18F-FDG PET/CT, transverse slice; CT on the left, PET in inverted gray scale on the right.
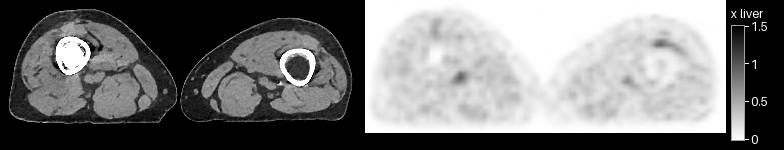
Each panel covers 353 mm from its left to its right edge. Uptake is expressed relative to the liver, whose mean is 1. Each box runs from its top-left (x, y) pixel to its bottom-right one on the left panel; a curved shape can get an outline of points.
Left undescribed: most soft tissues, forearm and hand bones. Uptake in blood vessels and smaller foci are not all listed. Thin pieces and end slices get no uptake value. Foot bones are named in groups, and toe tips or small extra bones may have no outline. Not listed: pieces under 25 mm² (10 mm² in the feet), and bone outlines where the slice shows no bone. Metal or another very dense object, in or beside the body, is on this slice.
Thigh level.
Structures:
- Left femur: (280, 47) to (316, 85); about 0.1 x liver
- Right femur: (55, 35) to (90, 74); about 0.2 x liver